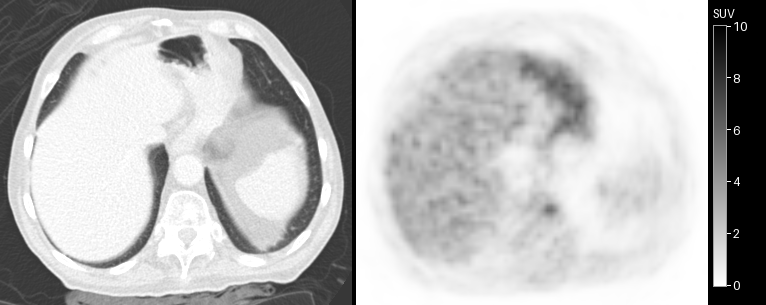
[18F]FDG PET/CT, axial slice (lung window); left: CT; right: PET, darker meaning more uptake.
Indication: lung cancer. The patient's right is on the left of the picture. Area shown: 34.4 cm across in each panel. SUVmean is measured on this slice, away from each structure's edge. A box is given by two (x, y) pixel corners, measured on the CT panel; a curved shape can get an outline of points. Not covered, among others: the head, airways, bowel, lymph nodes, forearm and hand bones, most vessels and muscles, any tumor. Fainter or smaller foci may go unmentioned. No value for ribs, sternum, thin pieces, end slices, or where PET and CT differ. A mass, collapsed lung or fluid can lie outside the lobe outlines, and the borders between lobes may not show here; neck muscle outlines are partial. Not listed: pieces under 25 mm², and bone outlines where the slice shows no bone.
Level of the lung bases and upper abdomen.
Liver (33, 44)-(184, 259): mean SUV 2.8. Lower lobe of the left lung, outline (299, 103) (303, 103) (309, 113) (317, 140) (321, 169) (317, 208) (306, 228) (283, 248) (270, 253) (245, 253) (231, 242) (211, 203) (205, 185) (205, 167) (230, 214) (247, 237) (261, 247) (275, 243) (291, 213) (301, 203) (307, 185) (304, 140) (287, 125) (278, 111) (281, 107) and (205, 138)-(227, 160), mean SUV 0.7, well below the liver. Lower lobe of the right lung at outline (156, 144) (163, 144) (169, 165) (155, 223) (143, 248) (124, 262) (107, 268) (82, 263) (110, 260) (123, 254) (147, 225) (153, 205) (148, 150). Middle lobe of the right lung at outline (76, 53) (84, 53) (87, 57) (63, 99) (37, 126) (40, 107). The upper lobe of the left lung is at (230, 38)-(301, 109), mean SUV 0.5, well below the liver. The spleen is at (236, 150)-(295, 217), mean SUV 1.4, below the liver. Stomach with its contents (154, 32)-(226, 123): mean SUV 2.6; in or next to it: SUV up to 6.4 here. Aorta, (173, 155)-(203, 185), mean SUV 1.4, below the liver. IVC at (144, 127)-(164, 142). Left paraspinal muscles, (191, 255)-(243, 279), mean SUV 1.4. Right paraspinal muscles, (125, 257)-(178, 282), mean SUV 1.1. Sternum: (158, 19)-(169, 24). The vertebrae (parts of two levels) are at (157, 192)-(213, 257) and outline (173, 244) (178, 244) (185, 250) (193, 246) (204, 250) (204, 253) (196, 254) (189, 261) (184, 276) (182, 276) (184, 269) (181, 260) (164, 249), mean SUV 2.0 away from the focus. Right ribs: (42, 75)-(58, 97) and (25, 137)-(32, 157) and (24, 195)-(35, 219) and (157, 225)-(161, 232) and (54, 252)-(84, 269) and (110, 260)-(135, 273). The left ribs are at (293, 83)-(309, 105) and (319, 140)-(326, 160) and (321, 184)-(329, 205) and (212, 223)-(221, 240) and (287, 230)-(309, 254) and (239, 257)-(264, 265).
A focus of increased uptake lies in the spine, at (189, 205)-(199, 213); SUV up to 5.6 here.